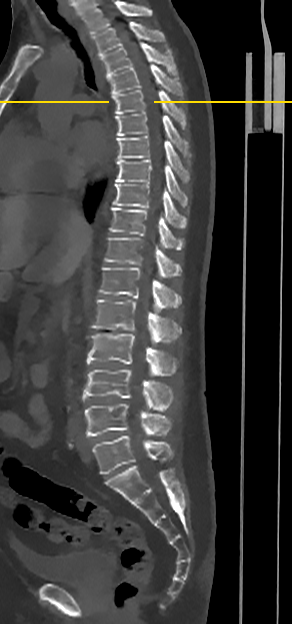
The yellow line on this side view shows where the following axial slice lies.
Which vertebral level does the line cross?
Level: T5.
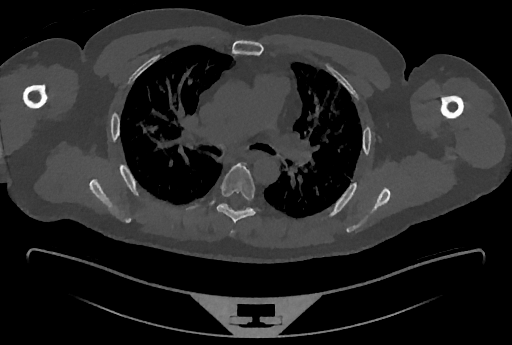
CT, axial slice, bone window.
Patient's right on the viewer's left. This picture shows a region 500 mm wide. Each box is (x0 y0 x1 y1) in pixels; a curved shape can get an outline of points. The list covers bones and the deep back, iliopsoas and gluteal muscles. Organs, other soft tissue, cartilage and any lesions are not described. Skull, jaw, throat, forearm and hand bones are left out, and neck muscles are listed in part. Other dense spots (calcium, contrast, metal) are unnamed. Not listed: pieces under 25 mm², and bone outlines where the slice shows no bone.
On this slice:
- T5 vertebra: (219 164 254 200) and (216 204 254 222)
- Left 3rd rib: (324 64 357 98)
- Left 4th rib: (363 127 370 154)
- Left 5th rib: (331 183 356 215)
- Right 3rd rib: (127 55 159 83)
- Right 4th rib: (111 112 119 141)
- Right 5th rib: (119 163 140 196)
- Right 6th rib: (186 198 217 211)
- Sternum: (231 40 263 55)
- Left humerus: (441 95 464 119)
- Right humerus: (21 85 46 108)
- Left scapula: outline 385,187 390,192 389,200 379,206 360,226 352,231 347,231 348,227 354,226 370,213
- Right scapula: outline 92,180 97,181 108,199 129,217 129,222 115,216 92,193 89,186
- Left deep back muscles: (238 218 279 240)
- Right deep back muscles: (189 212 230 235)